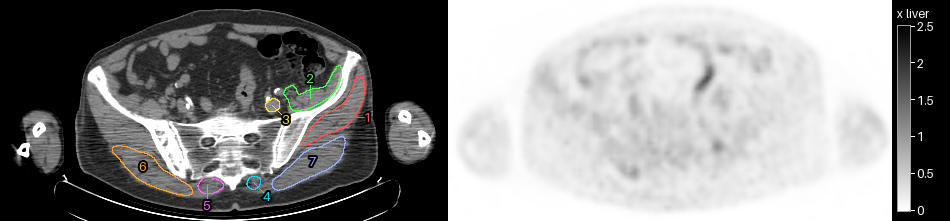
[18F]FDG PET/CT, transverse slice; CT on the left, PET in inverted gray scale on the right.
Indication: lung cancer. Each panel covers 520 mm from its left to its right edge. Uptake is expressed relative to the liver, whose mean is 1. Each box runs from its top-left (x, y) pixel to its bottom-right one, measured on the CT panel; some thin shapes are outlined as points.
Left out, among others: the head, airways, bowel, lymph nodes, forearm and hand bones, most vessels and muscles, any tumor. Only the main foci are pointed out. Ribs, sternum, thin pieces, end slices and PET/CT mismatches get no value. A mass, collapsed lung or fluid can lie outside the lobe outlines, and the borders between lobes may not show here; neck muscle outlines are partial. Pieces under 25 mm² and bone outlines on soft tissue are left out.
Pelvic level.
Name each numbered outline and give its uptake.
1: left gluteus medius, mean uptake 0.3 times the liver's
2: left iliopsoas, mean uptake 0.3 times the liver's
3: left iliac vein
4: left deep back muscles
5: right deep back muscles, mean uptake 0.3 times the liver's
6: right gluteus maximus, mean uptake 0.3 times the liver's
7: left gluteus maximus, mean uptake 0.2 times the liver's
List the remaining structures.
Left iliac artery: (274, 88) to (282, 95)
Right iliac artery: (176, 83) to (181, 87)
Right iliac vein: (177, 99) to (186, 111)
Right gluteus medius: (88, 93) to (154, 149); mean uptake 0.3 times the liver's
Right iliopsoas: (113, 89) to (174, 118); mean uptake 0.4 times the liver's
Left ilium: outline (348, 52) (356, 53) (359, 58) (348, 74) (343, 92) (309, 121) (288, 160) (275, 167) (274, 154) (286, 118) (296, 112) (313, 110) (334, 93) (341, 80); mean uptake 0.5 times the liver's
Right ilium: outline (97, 67) (102, 71) (111, 97) (121, 106) (140, 116) (169, 123) (168, 127) (184, 161) (182, 177) (169, 169) (150, 131) (116, 109) (88, 80) (88, 74); mean uptake 0.5 times the liver's
Sacrum: (170, 115) to (286, 189); mean uptake 0.5 times the liver's